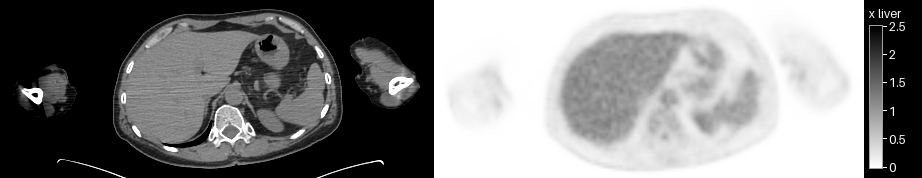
18F-FDG PET/CT, axial view; left: CT; right: PET, darker meaning more uptake.
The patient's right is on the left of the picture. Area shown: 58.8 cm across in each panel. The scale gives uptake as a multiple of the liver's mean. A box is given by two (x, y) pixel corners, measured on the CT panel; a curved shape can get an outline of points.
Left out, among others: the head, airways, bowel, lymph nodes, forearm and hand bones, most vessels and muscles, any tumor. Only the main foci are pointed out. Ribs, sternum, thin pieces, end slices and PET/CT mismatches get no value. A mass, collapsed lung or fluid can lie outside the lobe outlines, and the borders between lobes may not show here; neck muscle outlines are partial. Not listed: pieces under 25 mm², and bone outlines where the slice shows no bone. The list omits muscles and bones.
Lower chest and upper abdomen.
Structures:
- Right adrenal gland: (204, 98)-(209, 115)
- Left kidney: (258, 110)-(281, 131); mean uptake 1.0 times the liver's
- Liver: (127, 31)-(258, 142); mean uptake on this slice 1.1 times the whole liver's mean
- Right lower lobe: outline (209, 125) (209, 132) (201, 142) (188, 146) (171, 145) (187, 143) (199, 138) (209, 127)
- Spleen: (274, 64)-(323, 126); mean uptake 0.8 times the liver's
- Stomach: (255, 35)-(289, 93); mean uptake 0.7 times the liver's
- Aorta: (224, 87)-(243, 105); mean uptake 0.8 times the liver's
- Inferior vena cava: (205, 88)-(216, 98)
- Portal and splenic vein: (285, 95)-(291, 97)